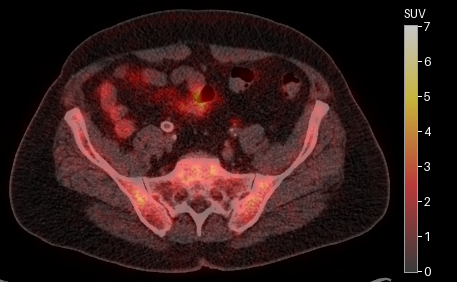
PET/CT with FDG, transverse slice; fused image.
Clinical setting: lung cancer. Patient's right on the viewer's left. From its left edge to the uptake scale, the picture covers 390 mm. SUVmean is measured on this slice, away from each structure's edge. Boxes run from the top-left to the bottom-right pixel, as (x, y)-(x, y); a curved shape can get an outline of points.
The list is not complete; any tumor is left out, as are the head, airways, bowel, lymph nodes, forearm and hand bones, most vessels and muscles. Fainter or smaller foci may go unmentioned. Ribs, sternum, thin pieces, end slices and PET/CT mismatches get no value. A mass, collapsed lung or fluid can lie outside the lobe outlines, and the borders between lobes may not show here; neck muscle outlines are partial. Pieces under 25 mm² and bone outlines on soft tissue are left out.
Pelvis.
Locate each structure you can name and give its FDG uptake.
Anatomy and uptake:
- Left iliac artery: (230, 127)-(240, 136)
- Right iliac artery: (161, 121)-(172, 131)
- Left iliac vein: (223, 147)-(234, 159)
- Right iliac vein: (163, 135)-(172, 149)
- Left deep back muscles: (204, 218)-(228, 240); SUVmean 0.8
- Right deep back muscles: (172, 217)-(194, 242); SUVmean 0.7
- Left gluteus maximus: (249, 194)-(325, 240); SUVmean 0.6
- Right gluteus maximus: (82, 203)-(146, 242); SUVmean 0.7
- Left gluteus medius: outline (330, 121) (337, 121) (343, 132) (342, 166) (337, 177) (280, 205) (270, 206) (270, 198) (276, 190) (326, 148); SUVmean 0.7
- Right gluteus medius: (53, 141)-(129, 208); SUVmean 0.7
- Left gluteus minimus: (313, 124)-(326, 154)
- Right gluteus minimus: (70, 140)-(81, 156)
- Left iliopsoas: (239, 104)-(312, 171); SUVmean 0.7
- Right iliopsoas: (87, 123)-(163, 174); SUVmean 0.8
- Left ilium: outline (316, 100) (325, 103) (328, 109) (320, 118) (317, 137) (308, 156) (272, 190) (251, 225) (242, 231) (230, 230) (233, 209) (250, 193) (255, 180) (253, 175) (280, 174) (300, 153) (309, 136); SUVmean 2.3
- Right ilium: outline (73, 107) (80, 110) (89, 140) (98, 153) (121, 174) (142, 177) (146, 193) (165, 209) (171, 222) (162, 236) (139, 219) (132, 201) (106, 170) (82, 153) (72, 127) (64, 117); SUVmean 2.2
- Sacrum: (144, 157)-(252, 233); SUVmean 2.2